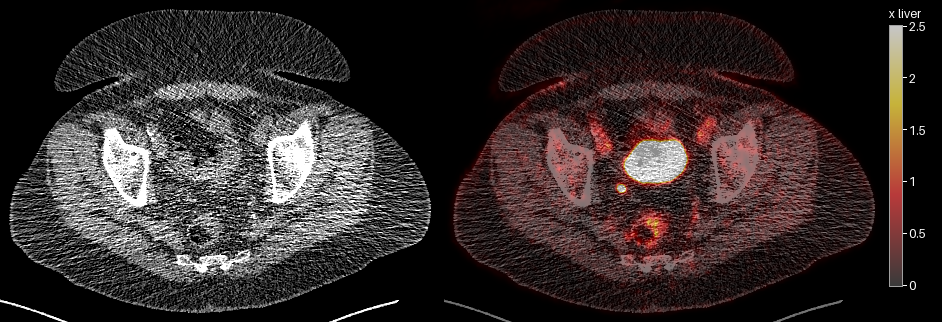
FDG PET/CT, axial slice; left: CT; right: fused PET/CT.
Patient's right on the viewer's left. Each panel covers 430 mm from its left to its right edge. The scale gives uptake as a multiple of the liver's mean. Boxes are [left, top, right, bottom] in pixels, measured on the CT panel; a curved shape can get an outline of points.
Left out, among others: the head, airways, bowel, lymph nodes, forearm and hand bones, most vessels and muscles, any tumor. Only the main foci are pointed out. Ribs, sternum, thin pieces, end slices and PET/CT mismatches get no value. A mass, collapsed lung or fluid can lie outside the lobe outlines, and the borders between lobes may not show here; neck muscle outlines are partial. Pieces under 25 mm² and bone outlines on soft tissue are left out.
Pelvis.
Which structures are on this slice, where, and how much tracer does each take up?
[{"structure": "left external iliac or femoral artery", "location": "[262, 115, 272, 128]"}, {"structure": "right external iliac or femoral artery", "location": "[147, 122, 156, 140]"}, {"structure": "left external iliac or femoral vein", "location": "[253, 122, 266, 146]"}, {"structure": "right external iliac vein", "location": "[154, 133, 166, 157]"}, {"structure": "left gluteus maximus", "location": "outline 359,193 364,193 364,211 357,222 299,249 270,268 254,268 251,263 254,253 285,227", "uptake": "mean uptake 0.2 times the liver's"}, {"structure": "right gluteus maximus", "location": "outline 60,200 132,230 160,247 175,264 175,276 156,274 74,231 60,215", "uptake": "mean uptake 0.2 times the liver's"}, {"structure": "left gluteus medius", "location": "[308, 126, 367, 205]", "uptake": "mean uptake 0.2 times the liver's"}, {"structure": "right gluteus medius", "location": "[48, 135, 93, 208]", "uptake": "mean uptake 0.2 times the liver's"}, {"structure": "left gluteus minimus", "location": "[304, 126, 337, 195]", "uptake": "mean uptake 0.2 times the liver's"}, {"structure": "right gluteus minimus", "location": "outline 83,133 92,138 96,163 118,193 118,199 103,194 83,174 76,154 77,141", "uptake": "mean uptake 0.2 times the liver's"}, {"structure": "left iliopsoas", "location": "[273, 106, 323, 132]", "uptake": "mean uptake 0.2 times the liver's"}, {"structure": "right iliopsoas", "location": "[97, 113, 144, 146]", "uptake": "mean uptake 0.2 times the liver's"}, {"structure": "left ilium and acetabulum", "location": "[267, 122, 314, 203]", "uptake": "mean uptake 0.3 times the liver's"}, {"structure": "right ilium and acetabulum", "location": "[103, 129, 149, 206]", "uptake": "mean uptake 0.4 times the liver's"}, {"structure": "sacrum", "location": "[177, 250, 249, 271]", "uptake": "mean uptake 0.2 times the liver's"}]
Further areas of uptake in the abdomen or pelvis: [181, 140, 242, 182] and [173, 185, 181, 191]; highest among them: peak above 2.5 times the liver's mean, the top of the scale.